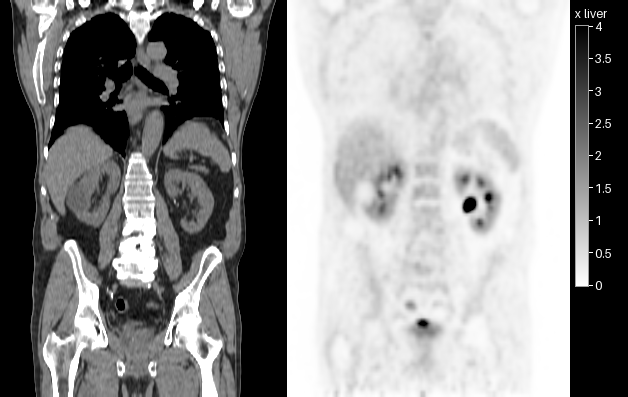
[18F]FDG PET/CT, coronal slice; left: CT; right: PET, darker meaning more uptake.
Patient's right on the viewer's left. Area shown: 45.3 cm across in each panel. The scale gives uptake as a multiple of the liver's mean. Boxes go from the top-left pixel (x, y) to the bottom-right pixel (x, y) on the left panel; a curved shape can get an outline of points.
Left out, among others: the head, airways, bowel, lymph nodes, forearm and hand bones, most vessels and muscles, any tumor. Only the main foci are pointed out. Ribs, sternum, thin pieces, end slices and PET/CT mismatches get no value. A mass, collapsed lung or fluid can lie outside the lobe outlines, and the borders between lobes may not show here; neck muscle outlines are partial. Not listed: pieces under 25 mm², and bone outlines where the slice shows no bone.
The plane lies in the back part of the trunk.
Left kidney (163, 169) to (213, 233): mean uptake 1.7 times the liver's. Right kidney, (67, 163) to (119, 227), mean uptake 1.2 times the liver's. Liver (45, 125) to (112, 215): mean uptake on this slice 1.1 times the whole liver's mean. The left lower lobe is at (162, 94) to (223, 143), mean uptake 0.4 times the liver's. The right lower lobe is at (48, 103) to (128, 155), mean uptake 0.5 times the liver's. Right middle lobe, (56, 91) to (101, 115), mean uptake 0.3 times the liver's. The left upper lobe is at (149, 13) to (221, 105), mean uptake 0.3 times the liver's. Right upper lobe, (59, 13) to (135, 99), mean uptake 0.3 times the liver's. The pancreas is at (191, 166) to (208, 174). Spleen, (163, 122) to (231, 171), mean uptake 0.6 times the liver's. The left atrium is at (124, 94) to (146, 112). Aorta (141, 109) to (162, 158) and (147, 44) to (165, 58): mean uptake 0.7 times the liver's. Portal and splenic vein: (190, 156) to (192, 162). Pulmonary artery (155, 66) to (178, 90) and (106, 88) to (113, 93): mean uptake 0.8 times the liver's. The left gluteus medius is at (209, 263) to (231, 333), mean uptake 0.2 times the liver's. Right gluteus medius, (41, 253) to (71, 337), mean uptake 0.3 times the liver's. Left gluteus minimus (199, 284) to (217, 333): mean uptake 0.3 times the liver's. Right gluteus minimus outline (74, 288) (77, 288) (78, 302) (72, 324) (62, 330) (61, 333) (54, 333) (55, 328) (59, 327) (64, 318) (65, 309) (70, 302): mean uptake 0.3 times the liver's. Left iliopsoas, outline (156, 191) (165, 206) (165, 212) (177, 241) (179, 277) (182, 278) (186, 274) (194, 259) (197, 259) (199, 263) (197, 274) (189, 284) (189, 287) (186, 290) (181, 290) (180, 293) (175, 290) (174, 278) (167, 271) (163, 258) (163, 247) (159, 237) (159, 222) (156, 215), mean uptake 0.3 times the liver's. Right psoas (100, 191) to (121, 262): mean uptake 0.4 times the liver's. Right iliopsoas at (84, 263) to (97, 280). Left ilium and acetabulum, outline (209, 247) (216, 247) (221, 258) (220, 262) (206, 275) (201, 284) (197, 306) (201, 321) (199, 324) (184, 324) (183, 327) (177, 327) (176, 330) (175, 327) (171, 331) (171, 343) (166, 346) (164, 343) (166, 331) (174, 312) (176, 297) (182, 294) (186, 288) (189, 288) (196, 275) (199, 274) (205, 250) (208, 250), mean uptake 0.5 times the liver's. Left inferior pubic (ischiopubic) ramus: (148, 359) to (155, 377). The right ilium and acetabulum are at outline (68, 241) (73, 241) (75, 244) (80, 256) (83, 274) (97, 288) (97, 312) (106, 334) (106, 346) (95, 346) (97, 334) (91, 327) (78, 327) (75, 324) (79, 291) (71, 259) (65, 249) (65, 244), mean uptake 0.7 times the liver's. Right inferior pubic (ischiopubic) ramus at (117, 363) to (124, 374). The left clavicle is at (194, 0) to (202, 8). Right clavicle at (79, 0) to (88, 5). Left femur (175, 319) to (221, 396): mean uptake 0.2 times the liver's. Right femur (43, 325) to (96, 396): mean uptake 0.4 times the liver's. The left humerus is at (227, 0) to (252, 18), mean uptake 0.2 times the liver's. Right humerus, (31, 0) to (58, 15), mean uptake 0.2 times the liver's. Left scapula: (212, 0) to (218, 8). Right scapula (33, 38) to (44, 102) and (39, 9) to (55, 37) and (66, 0) to (72, 8): mean uptake 0.7 times the liver's. Vertebrae (parts of 9 levels), (114, 0) to (132, 8) and (144, 0) to (163, 8) and (130, 13) to (149, 30) and (133, 31) to (146, 40) and (125, 159) to (151, 177) and (123, 181) to (154, 199) and (124, 203) to (154, 224) and (122, 225) to (154, 243) and (119, 241) to (154, 262) and (113, 256) to (156, 280), mean uptake 0.9 times the liver's. Right ribs at (104, 0) to (113, 8) and (121, 13) to (128, 21) and (76, 19) to (84, 24) and (63, 31) to (68, 40) and (57, 47) to (61, 55) and (55, 63) to (59, 71) and (54, 78) to (58, 87) and (54, 94) to (58, 105) and (50, 116) to (53, 127) and (44, 147) to (47, 158) and (42, 188) to (44, 193). Left ribs at (150, 13) to (160, 21) and (194, 16) to (202, 24) and (211, 31) to (217, 40) and (217, 47) to (222, 55) and (219, 63) to (223, 71) and (221, 81) to (226, 90) and (223, 97) to (226, 108) and (224, 122) to (228, 133) and (232, 153) to (235, 165) and (235, 188) to (237, 196).
Increased uptake in or close to the left kidney lies at (173, 175) to (181, 183), (175, 197) to (189, 212) and (197, 191) to (206, 208); highest among them: peak above 4 times the liver's mean, the top of the scale. On PET there is increased uptake at (91, 191) to (97, 199), (92, 166) to (114, 180) and (92, 203) to (98, 215), in or next to the right kidney (brightest of these: peak uptake 3.3 times the liver's mean).
Further areas of uptake in the abdomen or pelvis: (130, 319) to (142, 330) and (142, 331) to (144, 333); highest among them: peak above 4 times the liver's mean, the top of the scale.